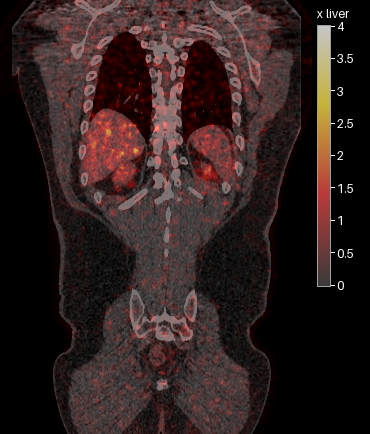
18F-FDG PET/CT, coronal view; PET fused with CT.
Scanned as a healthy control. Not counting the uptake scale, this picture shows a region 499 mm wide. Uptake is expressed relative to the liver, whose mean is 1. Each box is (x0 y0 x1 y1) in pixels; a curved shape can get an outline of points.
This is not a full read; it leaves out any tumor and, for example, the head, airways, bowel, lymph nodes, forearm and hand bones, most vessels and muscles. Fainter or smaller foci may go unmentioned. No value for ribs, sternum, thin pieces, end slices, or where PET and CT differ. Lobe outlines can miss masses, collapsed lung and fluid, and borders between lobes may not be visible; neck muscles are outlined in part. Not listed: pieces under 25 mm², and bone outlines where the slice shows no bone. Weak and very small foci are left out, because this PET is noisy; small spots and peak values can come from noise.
The plane lies in the back part of the trunk.
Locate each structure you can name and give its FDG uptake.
| Structure | Location | Uptake |
|---|---|---|
| left kidney | (201 164 209 173) | - |
| right kidney | (112 164 134 187) | mean uptake 1.2 times the liver's |
| liver | (85 111 144 182) | mean uptake on this slice 1.0 times the whole liver's mean |
| left lower lobe | (182 47 231 141) | mean uptake 0.3 times the liver's |
| right lower lobe | (91 54 151 143) | mean uptake 0.4 times the liver's |
| left upper lobe | (194 43 215 56) | - |
| right upper lobe | (100 34 142 68) | mean uptake 0.4 times the liver's |
| spleen | (190 128 232 181) | mean uptake 0.7 times the liver's |
| left deep back muscles | (167 188 221 316) and (166 4 184 42) | mean uptake 0.1 times the liver's |
| right deep back muscles | (116 191 164 316) and (141 1 161 42) | mean uptake 0.1 times the liver's |
| left gluteus maximus | (176 301 243 433) | mean uptake 0.2 times the liver's |
| right gluteus maximus | (72 295 146 433) | mean uptake 0.2 times the liver's |
| left ilium | (183 290 196 320) | mean uptake 0.3 times the liver's |
| right ilium | (129 289 143 324) | mean uptake 0.2 times the liver's |
| sacrum and coccyx | (135 308 191 341) and (157 378 167 389) | mean uptake 0.4 times the liver's |
| left scapula | outline 211,1 225,12 233,12 241,6 249,7 248,11 239,14 234,19 234,24 242,35 246,52 259,65 259,81 257,84 250,77 244,45 238,31 229,21 214,11 | mean uptake 0.4 times the liver's |
| right scapula | outline 76,0 86,1 95,9 100,9 115,0 119,0 117,5 101,12 90,23 81,55 77,59 74,58 71,47 74,43 79,43 85,36 91,15 76,5 | mean uptake 0.3 times the liver's |
| vertebrae (parts of 14 levels) | (161 22 163 27) and (144 26 147 30) and (162 34 165 40) and (173 38 181 47) and (147 41 173 55) and (153 53 162 64) and (167 54 178 64) and (171 66 174 80) and (155 70 160 86) and (169 87 175 102) and (155 88 164 103) and (155 104 176 119) and (152 122 175 137) and (153 136 162 154) and (167 138 174 153) and (171 154 177 168) and (154 157 159 168) and (171 170 180 185) and (153 173 172 201) and (155 198 159 203) and (166 207 170 222) and (164 227 168 241) and (164 249 167 256) | mean uptake 0.5 times the liver's |
| right ribs | (129 26 140 33) and (97 37 111 47) and (141 41 146 47) and (146 54 151 62) and (91 56 100 65) and (149 69 155 77) and (86 72 95 80) and (151 84 156 93) and (84 85 93 94) and (83 100 92 112) and (152 100 154 106) and (80 122 87 132) and (79 145 84 159) and (147 157 152 165) and (82 173 86 185) and outline 143,189 146,189 146,191 140,196 140,198 125,209 120,209 119,205 128,201 132,196 138,194 and (94 192 100 203) | - |
| left ribs | outline 191,25 211,28 217,32 220,39 214,37 212,34 206,33 205,31 190,30 188,28 and (182 38 192 44) and (216 47 229 56) and (180 53 186 59) and (225 63 236 74) and (177 66 184 75) and (230 78 240 88) and (176 82 181 93) and (232 92 240 105) and (176 100 180 107) and (232 113 239 125) and (175 117 180 125) and (175 133 181 143) and (235 136 243 149) and (179 157 186 163) and (235 163 241 175) and (222 182 229 193) and (188 188 201 197) | - |